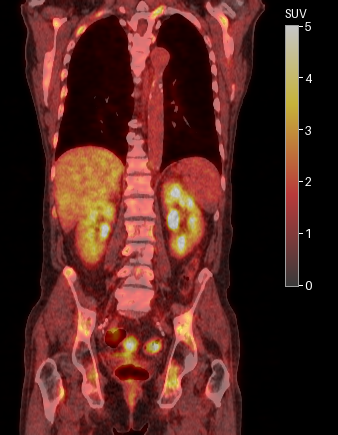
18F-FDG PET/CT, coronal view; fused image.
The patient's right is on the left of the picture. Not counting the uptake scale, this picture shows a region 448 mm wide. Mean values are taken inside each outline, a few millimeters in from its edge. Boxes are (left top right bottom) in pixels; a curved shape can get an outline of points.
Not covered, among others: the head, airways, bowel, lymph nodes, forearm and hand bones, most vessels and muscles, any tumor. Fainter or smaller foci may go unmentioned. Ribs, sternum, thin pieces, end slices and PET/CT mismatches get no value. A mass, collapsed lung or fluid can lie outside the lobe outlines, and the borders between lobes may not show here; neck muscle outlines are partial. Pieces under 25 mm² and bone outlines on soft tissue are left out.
The plane lies in the back part of the trunk.
[{"structure": "left adrenal gland", "location": "(171 167 175 170)"}, {"structure": "right adrenal gland", "location": "(115 186 119 198)"}, {"structure": "left kidney", "location": "(162 180 203 258)", "uptake": "SUVmean about 3.4"}, {"structure": "right kidney", "location": "(75 202 116 261)", "uptake": "SUVmean about 3.1"}, {"structure": "liver", "location": "(54 146 120 231)", "uptake": "SUVmean about 2.6"}, {"structure": "left lower lobe", "location": "(160 66 220 171)", "uptake": "SUVmean about 0.5"}, {"structure": "right lower lobe", "location": "(56 58 131 162)", "uptake": "SUVmean about 0.4"}, {"structure": "left upper lobe", "location": "(157 15 211 95)", "uptake": "SUVmean about 0.4"}, {"structure": "right upper lobe", "location": "(71 17 128 61)", "uptake": "SUVmean about 0.5"}, {"structure": "spleen", "location": "(176 156 219 213)", "uptake": "SUVmean about 1.7"}, {"structure": "aorta", "location": "(147 47 169 170)", "uptake": "SUVmean about 1.6"}, {"structure": "left deep back muscles", "location": "(146 0 162 8)"}, {"structure": "right deep back muscles", "location": "(117 0 135 14)", "uptake": "SUVmean about 1.0"}, {"structure": "left gluteus medius", "location": "(199 279 227 357)", "uptake": "SUVmean about 1.0"}, {"structure": "right gluteus medius", "location": "(35 276 70 361)", "uptake": "SUVmean about 1.1"}, {"structure": "left gluteus minimus", "location": "outline 193,313 197,313 198,315 195,323 203,344 208,351 206,353 199,350 193,335"}, {"structure": "right gluteus minimus", "location": "(70 315 76 342) and (60 349 65 353)"}, {"structure": "left psoas", "location": "(155 204 169 280)", "uptake": "SUVmean about 1.2"}, {"structure": "left iliacus", "location": "(173 302 189 312) and (192 287 196 297)", "uptake": "SUVmean about 1.2"}, {"structure": "right psoas", "location": "(105 206 122 267)", "uptake": "SUVmean about 1.1"}, {"structure": "right iliacus", "location": "(77 285 95 306)"}, {"structure": "left ilium, acetabulum and ischium", "location": "outline 203,268 206,268 211,275 206,279 205,286 191,313 191,336 195,345 196,361 192,368 182,375 179,381 181,391 175,404 170,408 160,408 157,404 157,399 162,393 171,351 176,342 174,317 181,315 192,306 200,288 198,276", "uptake": "SUVmean about 1.8"}, {"structure": "right ilium, acetabulum and ischium", "location": "outline 65,266 72,268 75,274 74,286 81,305 95,313 93,329 88,340 95,370 97,371 98,389 103,401 100,408 92,408 82,393 84,377 72,361 79,315 68,279 63,275", "uptake": "SUVmean about 1.6"}, {"structure": "left femur", "location": "(205 360 228 406)", "uptake": "SUVmean about 0.6"}, {"structure": "right femur", "location": "(35 358 62 423)", "uptake": "SUVmean about 0.8"}, {"structure": "left humerus", "location": "(236 0 242 5)"}, {"structure": "left scapula", "location": "(207 2 234 57) and (231 86 233 98)", "uptake": "SUVmean about 2.1"}, {"structure": "right scapula", "location": "outline 54,17 65,20 59,24 55,36 55,50 45,102 43,66 45,54 51,50 54,42 54,26 52,23 and (29 0 44 6)", "uptake": "SUVmean about 2.0"}, {"structure": "vertebrae (parts of 15 levels)", "location": "(137 2 147 10) and (131 6 164 21) and (120 7 124 12) and (127 21 136 31) and (145 21 153 36) and (131 37 150 51) and (131 52 147 66) and (131 67 142 80) and (129 120 135 123) and (127 124 140 126) and (127 133 140 140) and (127 141 144 155) and (127 157 149 171) and (124 176 152 194) and (124 199 154 216) and (125 221 153 239) and (122 244 152 263) and (117 266 153 286) and (115 287 152 310)", "uptake": "SUVmean about 1.8"}, {"structure": "right ribs", "location": "(98 11 107 14) and (119 19 125 23) and (76 26 85 36) and (127 32 131 42) and (68 41 73 50) and (63 54 69 65) and (61 69 67 80) and (61 86 67 96) and (58 105 62 119) and (54 133 57 145) and (51 165 53 179) and (51 208 55 215)"}, {"structure": "left ribs", "location": "outline 165,7 189,13 198,22 199,27 178,12 165,14 163,12 and (156 21 159 27) and (204 36 210 46) and (209 52 214 61) and (211 66 216 76) and (212 82 217 93) and (213 99 219 110) and (215 120 220 134) and (218 144 222 156) and (221 176 224 188) and (214 210 217 218)"}]
On PET there is increased uptake at (168 210 178 228), (169 186 192 207) and (177 236 184 250), in or next to the left kidney (brightest of these: peak over SUV 5, where the scale ends). On PET there is increased uptake at (90 212 95 218), (101 225 108 237) and (106 208 109 215), in or next to the right kidney (brightest of these: peak over SUV 5, where the scale ends).
There is increased uptake outside the named organs at (149 343 158 350) (peak over SUV 5, where the scale ends). Uptake is also increased at (125 339 134 350) (peak over SUV 5, where the scale ends).